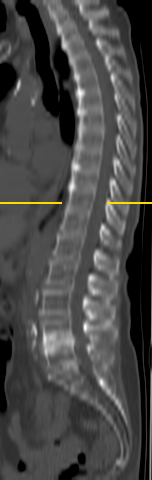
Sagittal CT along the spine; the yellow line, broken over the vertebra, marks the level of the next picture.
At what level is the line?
The slice is at T11.
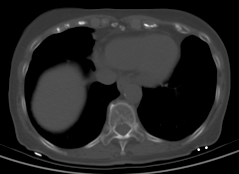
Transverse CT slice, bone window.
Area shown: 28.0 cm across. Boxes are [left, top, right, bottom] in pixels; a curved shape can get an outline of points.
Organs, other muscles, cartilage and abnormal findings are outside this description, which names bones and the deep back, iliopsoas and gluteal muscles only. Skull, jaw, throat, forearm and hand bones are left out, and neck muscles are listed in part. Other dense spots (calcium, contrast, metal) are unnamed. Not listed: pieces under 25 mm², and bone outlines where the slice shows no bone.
On this slice:
- Part of T10: [120, 141, 126, 153]
- T11 vertebra: [103, 102, 143, 144]
- Left 6th rib: [179, 26, 189, 33]
- Left 7th rib: [200, 34, 209, 43]
- Left 8th rib: [213, 55, 219, 68]
- Left 9th rib: [215, 86, 219, 100]
- Left 10th rib: [186, 124, 204, 143]
- Left 11th rib: [137, 124, 162, 142]
- Right 7th rib: [30, 40, 39, 50]
- Right 8th rib: [22, 63, 27, 75]
- Right 9th rib: [21, 97, 25, 112]
- Right 10th rib: [39, 137, 65, 154]
- Right 11th rib: [85, 133, 105, 147]
- Left deep back muscles: [127, 141, 163, 155]
- Right deep back muscles: [87, 143, 118, 156]